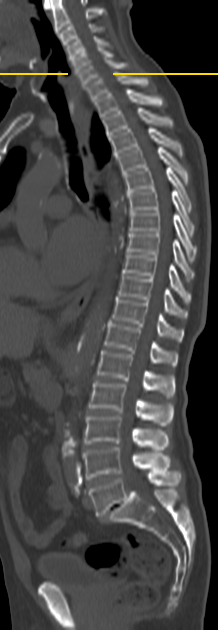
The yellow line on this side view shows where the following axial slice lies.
The slice is at C6.
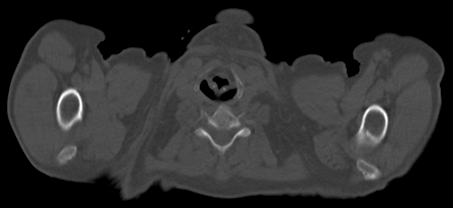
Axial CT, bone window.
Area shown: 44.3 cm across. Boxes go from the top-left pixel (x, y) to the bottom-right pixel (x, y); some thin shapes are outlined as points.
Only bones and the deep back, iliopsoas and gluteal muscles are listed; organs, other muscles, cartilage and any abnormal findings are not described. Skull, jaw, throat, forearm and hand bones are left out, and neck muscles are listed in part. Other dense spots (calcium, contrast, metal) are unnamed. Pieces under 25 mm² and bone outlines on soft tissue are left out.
| Structure | Location |
|---|---|
| C6 vertebra | (199, 107) to (243, 128) |
| part of C7 | (195, 127) to (249, 151) |
| left humerus | (354, 103) to (387, 153) |
| right humerus | (56, 87) to (82, 132) |
| left scapula | (357, 157) to (380, 179) |
| right scapula | (57, 146) to (75, 163) |
| left deep back muscles (part) | (230, 144) to (255, 169) |
| right deep back muscles (part) | (182, 144) to (212, 169) |